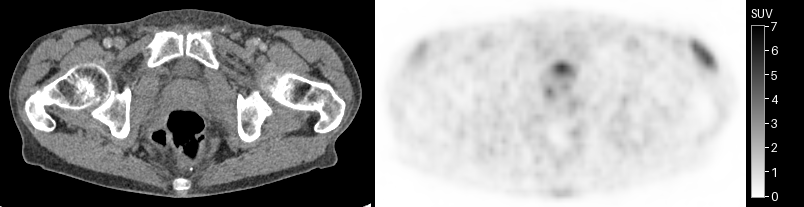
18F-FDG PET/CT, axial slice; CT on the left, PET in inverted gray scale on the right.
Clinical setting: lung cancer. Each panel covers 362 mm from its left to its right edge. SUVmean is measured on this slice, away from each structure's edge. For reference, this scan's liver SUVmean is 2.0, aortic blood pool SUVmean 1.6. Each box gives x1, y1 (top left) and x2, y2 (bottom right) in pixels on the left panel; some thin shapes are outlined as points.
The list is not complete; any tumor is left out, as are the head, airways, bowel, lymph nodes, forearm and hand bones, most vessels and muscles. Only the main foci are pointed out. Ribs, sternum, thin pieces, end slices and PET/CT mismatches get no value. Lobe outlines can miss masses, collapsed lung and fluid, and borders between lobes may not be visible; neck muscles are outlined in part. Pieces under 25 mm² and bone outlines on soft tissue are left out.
The slice passes through the pelvis.
| Structure | Location | Uptake |
|---|---|---|
| bladder | x1=172 y1=61 x2=198 y2=76 | SUV up to 5.4 here |
| right femoral artery | x1=104 y1=38 x2=112 y2=47 | - |
| left femoral vein | x1=247 y1=40 x2=254 y2=50 | - |
| right femoral vein | x1=115 y1=37 x2=124 y2=48 | - |
| left gluteus maximus | x1=202 y1=137 x2=326 y2=184 | mean SUV 0.7 |
| right gluteus maximus | x1=39 y1=132 x2=161 y2=185 | mean SUV 0.7 |
| left iliopsoas muscle | x1=268 y1=43 x2=306 y2=70 | mean SUV 0.7 |
| right iliopsoas muscle | x1=73 y1=40 x2=104 y2=59 | mean SUV 0.7 |
| left ischium | x1=238 y1=94 x2=271 y2=142 | mean SUV 1.1 |
| left pubis | x1=187 y1=32 x2=218 y2=68 | mean SUV 1.4 |
| right acetabulum and ischium | x1=93 y1=88 x2=130 y2=137 | mean SUV 1.0 |
| right pubis | x1=147 y1=31 x2=181 y2=67 | mean SUV 1.4 |
| coccyx or lowest sacrum | x1=175 y1=178 x2=187 y2=190 | - |
| left femur | x1=270 y1=72 x2=344 y2=132 | mean SUV 0.5 |
| right femur | x1=25 y1=63 x2=111 y2=131 | mean SUV 0.5 |
There is increased uptake outside the named organs at x1=320 y1=45 x2=335 y2=63 (SUV up to 4.7 here).